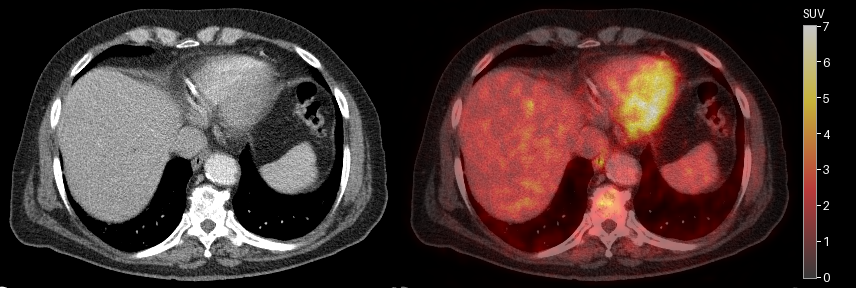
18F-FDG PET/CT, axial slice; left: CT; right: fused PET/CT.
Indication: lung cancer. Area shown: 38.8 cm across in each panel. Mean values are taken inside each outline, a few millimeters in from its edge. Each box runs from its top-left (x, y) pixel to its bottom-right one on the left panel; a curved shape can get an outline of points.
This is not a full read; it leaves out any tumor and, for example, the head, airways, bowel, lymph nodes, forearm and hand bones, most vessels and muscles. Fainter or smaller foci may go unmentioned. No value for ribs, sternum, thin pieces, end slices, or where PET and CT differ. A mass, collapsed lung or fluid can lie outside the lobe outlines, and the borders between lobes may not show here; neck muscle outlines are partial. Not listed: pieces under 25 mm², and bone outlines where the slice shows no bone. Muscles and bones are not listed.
Level of the lung bases and upper abdomen.
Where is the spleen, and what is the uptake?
At (260, 143) to (316, 191); SUVmean 2.3.
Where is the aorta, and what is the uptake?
At (205, 154) to (238, 184); SUVmean 2.0.
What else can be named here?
Left lower lobe: outline (334, 100) (341, 115) (341, 176) (335, 199) (324, 218) (312, 230) (292, 239) (265, 238) (243, 227) (233, 205) (242, 179) (240, 154) (243, 149) (247, 146) (259, 176) (274, 191) (286, 195) (315, 191) (330, 176) (336, 161); SUVmean 0.9
Liver: (59, 68) to (179, 221); SUVmean 2.3
Right middle lobe: outline (114, 46) (136, 46) (148, 49) (148, 51) (138, 54) (108, 54) (100, 57) (77, 76) (94, 58)
Right ventricle: (182, 54) to (256, 114); SUVmean 2.3
Right lower lobe: outline (174, 158) (184, 158) (192, 173) (185, 183) (181, 218) (172, 233) (158, 244) (139, 250) (120, 250) (92, 233) (69, 201) (66, 191) (92, 219) (106, 223) (128, 222) (148, 207) (166, 165); SUVmean 0.9
Myocardium: (216, 62) to (276, 134); SUVmean 5.2
Left upper lobe: (313, 69) to (324, 84)
Inferior vena cava: (171, 126) to (204, 157); SUVmean 2.0